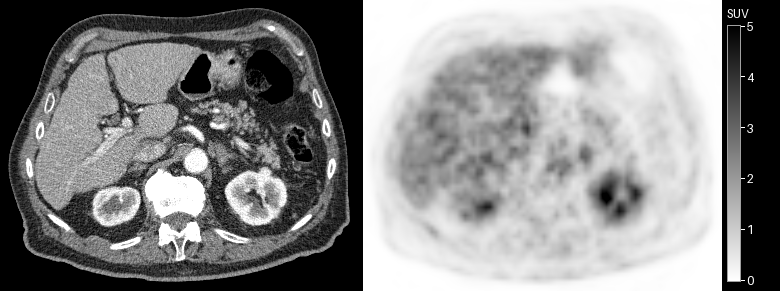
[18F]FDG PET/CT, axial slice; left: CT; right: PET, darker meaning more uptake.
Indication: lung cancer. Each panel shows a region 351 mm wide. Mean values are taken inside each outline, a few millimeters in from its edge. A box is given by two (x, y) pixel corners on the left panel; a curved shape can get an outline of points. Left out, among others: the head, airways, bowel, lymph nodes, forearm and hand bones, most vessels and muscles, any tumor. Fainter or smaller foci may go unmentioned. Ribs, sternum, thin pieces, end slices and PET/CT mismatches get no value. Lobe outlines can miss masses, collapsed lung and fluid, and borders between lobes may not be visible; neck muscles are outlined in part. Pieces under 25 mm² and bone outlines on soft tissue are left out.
The slice passes through the abdomen.
[{"structure": "left adrenal gland", "location": "(215, 144)-(234, 166)"}, {"structure": "right adrenal gland", "location": "(128, 164)-(145, 172)"}, {"structure": "left kidney", "location": "(225, 168)-(285, 224)", "uptake": "SUVmean 3.1"}, {"structure": "right kidney", "location": "(92, 187)-(139, 226)", "uptake": "SUVmean 2.6"}, {"structure": "liver", "location": "(35, 42)-(200, 209)", "uptake": "SUVmean 2.2"}, {"structure": "pancreas", "location": "(191, 101)-(256, 132) and (257, 144)-(279, 166)", "uptake": "SUVmean 1.6"}, {"structure": "stomach", "location": "(178, 50)-(244, 100)", "uptake": "SUVmean 0.9"}, {"structure": "aorta", "location": "(183, 148)-(207, 172)", "uptake": "SUVmean 2.2"}, {"structure": "inferior vena cava", "location": "(134, 141)-(165, 161)", "uptake": "SUVmean 2.3"}, {"structure": "portal and splenic vein", "location": "outline (126, 116) (131, 119) (130, 132) (118, 138) (102, 155) (94, 157) (97, 148) (105, 141) (105, 128) (120, 127) (121, 119) and (234, 138)-(254, 152)"}, {"structure": "left deep back muscles", "location": "(188, 235)-(265, 261)", "uptake": "SUVmean 0.9"}, {"structure": "right deep back muscles", "location": "(120, 239)-(171, 261)", "uptake": "SUVmean 0.8"}, {"structure": "vertebrae (parts of two levels)", "location": "(147, 172)-(204, 215) and (188, 222)-(200, 241) and (158, 224)-(168, 244) and (165, 227)-(193, 260)", "uptake": "SUVmean 1.1"}, {"structure": "right ribs", "location": "(44, 93)-(54, 110) and (37, 122)-(43, 138) and (26, 159)-(31, 177) and (48, 214)-(68, 229) and (111, 238)-(139, 249)"}, {"structure": "left ribs", "location": "(312, 88)-(321, 107) and (323, 119)-(330, 135) and (328, 159)-(334, 178) and (292, 214)-(310, 229) and (215, 230)-(248, 243)"}]
On PET there is increased uptake at (237, 185)-(249, 204), (254, 206)-(260, 213) and (271, 190)-(274, 197), in or next to the left kidney (brightest of these: peak above SUV 5, the top of the scale). Increased uptake in or close to the right kidney lies at (119, 205)-(127, 208); peak SUV 4.4 in this picture.